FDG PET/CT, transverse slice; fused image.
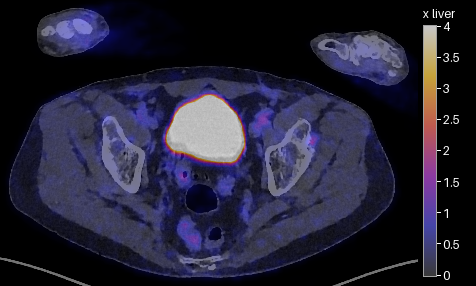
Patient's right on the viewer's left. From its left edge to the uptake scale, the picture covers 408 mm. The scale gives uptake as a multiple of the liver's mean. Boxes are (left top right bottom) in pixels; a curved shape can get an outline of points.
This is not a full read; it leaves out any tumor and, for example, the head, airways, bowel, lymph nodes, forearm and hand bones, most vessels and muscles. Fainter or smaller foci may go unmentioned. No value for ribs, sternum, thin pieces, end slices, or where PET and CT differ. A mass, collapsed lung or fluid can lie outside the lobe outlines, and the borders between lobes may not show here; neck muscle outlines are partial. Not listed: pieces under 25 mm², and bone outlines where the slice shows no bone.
The slice passes through the pelvis.
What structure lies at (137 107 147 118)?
Right external iliac artery.
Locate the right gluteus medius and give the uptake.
At (43 111 89 189); mean uptake 0.3 times the liver's.
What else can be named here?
Left external iliac artery: (260 114 267 126)
Urinary bladder: (169 90 242 157); peak above 4 times the liver's mean, the top of the scale
Right ilium and acetabulum: (102 116 144 194); mean uptake 0.3 times the liver's
Right gluteus minimus: (73 111 113 184); mean uptake 0.2 times the liver's
Left gluteus medius: outline 347,116 356,117 364,127 356,159 358,175 333,195 307,206 297,206 297,199 312,190 336,161 341,140 334,131 339,120; mean uptake 0.2 times the liver's
Right iliopsoas: (94 96 147 146); mean uptake 0.3 times the liver's
Left ilium and acetabulum: (264 119 313 197); mean uptake 0.3 times the liver's
Right gluteus maximus: outline 45,168 76,190 84,191 149,228 172,261 157,263 127,244 54,209 40,190 40,174; mean uptake 0.2 times the liver's
Left external iliac vein: (248 120 263 136)
Coccyx or lowest sacrum: (182 255 225 269)
Right external iliac vein: (145 117 156 129)
Left iliopsoas: (264 97 316 143); mean uptake 0.3 times the liver's
Left gluteus minimus: outline 325,117 335,119 329,158 312,186 294,192 316,152 319,124; mean uptake 0.2 times the liver's
Left gluteus maximus: outline 357,176 363,177 364,190 352,209 258,260 237,258 254,237 294,214 321,204; mean uptake 0.2 times the liver's